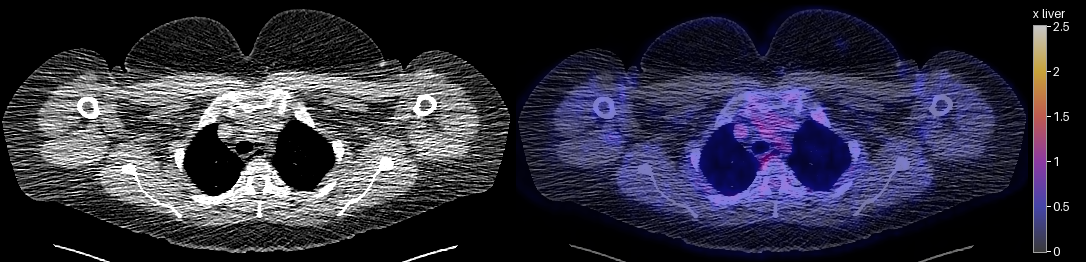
18F-FDG PET/CT, axial slice; left: CT; right: fused PET/CT.
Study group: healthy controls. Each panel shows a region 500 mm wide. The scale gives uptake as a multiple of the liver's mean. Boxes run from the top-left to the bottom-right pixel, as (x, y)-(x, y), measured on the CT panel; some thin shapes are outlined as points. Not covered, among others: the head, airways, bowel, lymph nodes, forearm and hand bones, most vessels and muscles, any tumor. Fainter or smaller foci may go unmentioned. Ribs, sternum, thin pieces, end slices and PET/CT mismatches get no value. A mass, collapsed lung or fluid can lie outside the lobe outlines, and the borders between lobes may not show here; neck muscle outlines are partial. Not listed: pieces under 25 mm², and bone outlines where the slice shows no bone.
Level of the thoracic inlet.
Left upper lobe, (273, 123)-(332, 188), mean uptake 0.3 times the liver's. Right upper lobe, (187, 128)-(243, 193), mean uptake 0.3 times the liver's. The left deep back muscles are at (263, 195)-(288, 216), mean uptake 0.4 times the liver's. The right deep back muscles are at (229, 195)-(254, 214), mean uptake 0.3 times the liver's. Left clavicle: (277, 98)-(286, 112). Right clavicle at (228, 106)-(235, 113). Left humerus, (413, 94)-(436, 115), mean uptake 0.3 times the liver's. Right humerus, (77, 96)-(99, 118), mean uptake 0.4 times the liver's. The left scapula is at outline (384, 156) (392, 160) (392, 166) (382, 170) (365, 194) (350, 204) (341, 214) (338, 214) (347, 202) (365, 190). The right scapula is at outline (127, 164) (134, 166) (142, 188) (157, 201) (173, 207) (179, 213) (179, 216) (170, 208) (147, 196) (141, 190) (135, 178) (131, 174) (122, 171) (123, 166). Sternum: (230, 90)-(280, 112). The vertebrae (parts of two levels) are at (246, 160)-(268, 174) and (261, 175)-(285, 196) and (231, 177)-(254, 200) and (257, 204)-(260, 216). The right ribs are at (198, 107)-(214, 126) and (174, 149)-(183, 166) and outline (242, 173) (245, 175) (243, 182) (229, 196) (224, 197) (219, 202) (203, 203) (192, 197) (194, 195) (203, 195) (204, 197) (221, 195) (238, 182). Left ribs: (295, 107)-(314, 126) and (334, 141)-(344, 160) and (272, 171)-(282, 184) and (314, 183)-(334, 196) and (284, 187)-(293, 193).